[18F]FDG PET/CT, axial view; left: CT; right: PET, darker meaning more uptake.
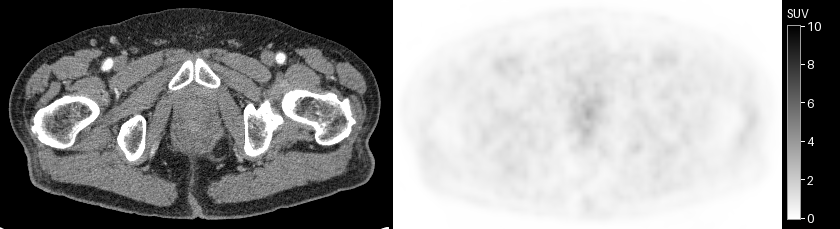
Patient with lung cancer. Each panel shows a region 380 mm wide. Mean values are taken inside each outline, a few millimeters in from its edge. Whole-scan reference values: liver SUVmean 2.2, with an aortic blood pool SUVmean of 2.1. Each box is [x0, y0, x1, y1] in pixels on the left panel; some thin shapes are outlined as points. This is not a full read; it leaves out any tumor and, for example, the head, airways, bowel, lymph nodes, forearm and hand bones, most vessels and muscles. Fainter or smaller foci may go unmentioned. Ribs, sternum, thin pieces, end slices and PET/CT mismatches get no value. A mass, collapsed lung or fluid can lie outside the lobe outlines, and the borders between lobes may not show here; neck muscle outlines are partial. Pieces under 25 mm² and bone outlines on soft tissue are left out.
The slice passes through the pelvis.
Left femoral artery: [276, 53, 286, 63]. Left femoral vein: [262, 51, 273, 63]. The left gluteus maximus is at [210, 148, 349, 201], SUVmean 0.8. Right gluteus maximus [39, 151, 173, 204]: SUVmean 0.8. Left iliopsoas, [287, 64, 318, 86], SUVmean 0.8. Right iliopsoas, [76, 76, 101, 95], SUVmean 0.8. Left ischium [243, 104, 283, 155]: SUVmean 1.0. Left pubic body, [196, 58, 219, 87], SUVmean 1.3. Right ischium, [117, 114, 146, 160], SUVmean 1.1. The right pubic body is at [170, 59, 192, 90], SUVmean 1.3. The left femur is at [281, 89, 354, 144], SUVmean 0.6. Right femur, [33, 95, 99, 148], SUVmean 0.6.